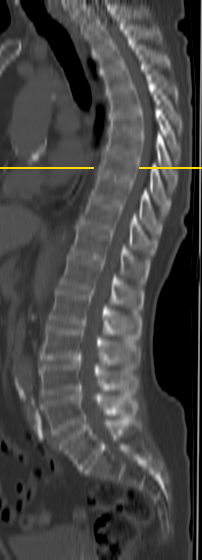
The yellow line on this side view shows where the following axial slice lies.
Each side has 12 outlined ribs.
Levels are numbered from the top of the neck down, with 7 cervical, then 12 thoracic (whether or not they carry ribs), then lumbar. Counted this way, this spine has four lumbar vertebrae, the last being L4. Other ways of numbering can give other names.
The line runs through the body of T8.
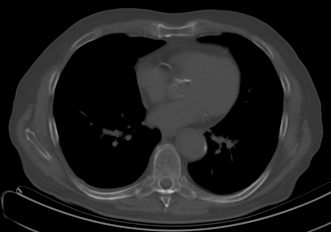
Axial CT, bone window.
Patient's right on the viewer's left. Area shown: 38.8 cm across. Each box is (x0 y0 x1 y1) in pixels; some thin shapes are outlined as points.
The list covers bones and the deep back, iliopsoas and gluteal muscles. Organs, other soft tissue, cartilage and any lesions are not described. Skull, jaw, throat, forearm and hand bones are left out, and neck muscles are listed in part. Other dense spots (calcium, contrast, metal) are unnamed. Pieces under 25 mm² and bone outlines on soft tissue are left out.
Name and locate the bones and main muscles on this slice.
Part of T7: (160 196 170 206). T8: (137 144 192 198). The left rib 5 is at (256 40 273 58). Left rib 6 at (281 75 289 94). The left rib 7 is at (279 115 287 140). The left rib 8 is at outline 267,171 268,174 262,183 242,199 214,202 200,198 204,193 216,197 239,194 and (182 177 185 183). Right rib 5: (72 33 92 48). The right rib 6 is at (49 72 58 94). Right rib 7: (49 120 58 146). Right rib 8: (76 184 133 199). The sternum is at (158 24 191 36). Right scapula at (26 129 50 159). The left paraspinal muscles are at (170 197 204 213). Right paraspinal muscles at (128 196 160 211).